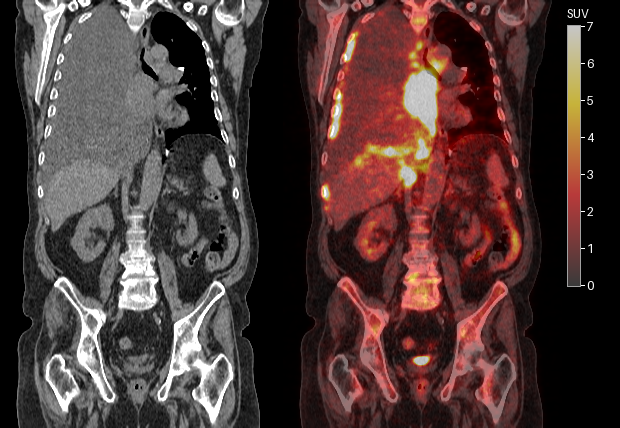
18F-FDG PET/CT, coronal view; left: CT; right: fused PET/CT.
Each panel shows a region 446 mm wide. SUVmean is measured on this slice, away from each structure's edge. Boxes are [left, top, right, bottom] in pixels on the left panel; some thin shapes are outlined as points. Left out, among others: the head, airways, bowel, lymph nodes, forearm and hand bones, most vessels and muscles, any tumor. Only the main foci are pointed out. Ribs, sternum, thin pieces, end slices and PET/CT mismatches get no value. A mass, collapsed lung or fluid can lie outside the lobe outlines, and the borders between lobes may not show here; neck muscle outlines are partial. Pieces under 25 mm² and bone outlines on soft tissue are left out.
The plane lies in the middle of the trunk.
The left adrenal is at [162, 184, 173, 194]. Right adrenal: [111, 184, 117, 196]. Bladder [128, 355, 147, 363]: peak above the display maximum of SUV 7. Left kidney, [176, 212, 197, 245] and [168, 201, 173, 209] and [179, 210, 184, 213], mean SUV 1.9. The right kidney is at [71, 203, 113, 262], mean SUV 2.1. The liver is at [44, 152, 119, 230], mean SUV 1.9 away from the focus. Lower lobe of the left lung outline 193,111 204,113 204,117 215,124 222,140 208,132 189,132 188,134 181,134 167,144 165,131 178,130 191,122 189,113: mean SUV 0.9. The upper lobe of the left lung is at [151, 13, 216, 123], mean SUV 0.5. Pancreas at [174, 180, 188, 194]. Spleen [179, 145, 225, 187]: mean SUV 1.6. Heart muscle at [176, 111, 187, 123]. The left atrium is at [152, 98, 170, 117]. Aorta [140, 146, 161, 209] and [150, 45, 167, 57]: mean SUV 1.7. Portal or splenic vein: [170, 178, 175, 183]. Pulmonary artery, [158, 68, 178, 80], mean SUV 0.9. Left gluteus medius [211, 295, 230, 348]: mean SUV 0.8. Right gluteus medius [42, 287, 69, 359]: mean SUV 0.7. Left gluteus minimus, [198, 306, 213, 352], mean SUV 0.7. The right gluteus minimus is at [63, 308, 80, 352]. The left iliopsoas muscle is at outline 161,253 168,257 173,267 175,286 177,287 178,299 181,304 196,300 205,287 208,287 204,299 193,311 180,318 172,316 172,310 162,290 159,266, mean SUV 1.0. Right psoas muscle, [100, 242, 117, 297], mean SUV 0.8. The right iliopsoas muscle is at [79, 295, 99, 307], mean SUV 0.8. Left iliac bone, acetabulum and ischium, outline 215,280 221,283 223,294 216,298 200,321 197,330 197,341 200,344 200,348 186,355 188,371 172,375 166,397 159,401 157,390 167,380 170,369 173,340 175,339 175,323 193,312 200,305 208,296 209,289, mean SUV 2.1. The right iliac bone, acetabulum and ischium are at outline 60,276 66,278 73,294 81,302 82,306 90,310 97,310 99,313 100,324 95,334 95,343 99,349 103,374 113,390 113,401 104,399 94,377 82,367 77,359 76,349 81,335 81,319 70,300 54,286 54,282, mean SUV 2.0. Sacrum, [119, 297, 152, 309], mean SUV 3.1. The left clavicle is at [184, 2, 191, 10]. Right clavicle: [78, 0, 89, 7]. Left femur, [182, 347, 232, 423], mean SUV 1.0. The right femur is at [45, 355, 78, 412], mean SUV 0.7. Left humerus [215, 0, 243, 25]: mean SUV 0.8. Right humerus, [35, 0, 57, 12], mean SUV 0.5. The left scapula is at [199, 6, 205, 14]. The right scapula is at outline 59,2 64,4 64,8 53,32 44,71 44,80 37,102 35,100 35,90 46,29 43,13 55,9 and [68, 0, 77, 10], mean SUV 1.7. The vertebrae (parts of six levels) are at [117, 0, 158, 14] and [126, 13, 144, 27] and [131, 216, 139, 221] and [129, 227, 142, 232] and [124, 240, 142, 256] and [120, 259, 153, 277] and [120, 278, 157, 299], mean SUV 2.8 outside the focus. Right ribs at [121, 9, 126, 16] and [79, 13, 90, 22] and [64, 34, 70, 42] and [57, 53, 62, 63] and [54, 71, 60, 80] and [50, 88, 56, 98] and [48, 105, 53, 117] and [44, 126, 50, 138] and [38, 152, 43, 162] and [38, 186, 41, 196] and [45, 218, 48, 222]. Left ribs: [159, 0, 169, 7] and [186, 23, 196, 31] and [202, 41, 208, 52] and [206, 58, 211, 68] and [209, 75, 215, 85] and [211, 92, 216, 100] and [214, 109, 221, 121] and [221, 130, 227, 142] and [228, 154, 234, 166] and [233, 188, 237, 198].
On PET there is increased uptake at [85, 250, 87, 252], in or next to the right kidney (SUV up to 4.4 here).
Increased uptake in the chest, near the midline covers [84, 39, 163, 187] (peak above the display maximum of SUV 7). An area of increased uptake lies in the chest, right of the midline, covering [46, 81, 60, 138]; peak above the display maximum of SUV 7. Focal uptake in the chest, right of the midline, at [60, 32, 75, 63]: peak above the display maximum of SUV 7. Focal uptake at the edge of a right rib, at [39, 186, 46, 200]: peak above the display maximum of SUV 7. There is a focus of increased uptake at the edge of the liver (SUV up to 5.6 here), at [71, 154, 84, 164]. A focus of increased uptake lies in the spine, at [131, 19, 141, 23]; SUV up to 4.6 here.
There is also increased uptake at [230, 233, 233, 245] (SUV up to 4.8 here), outside the named organs.